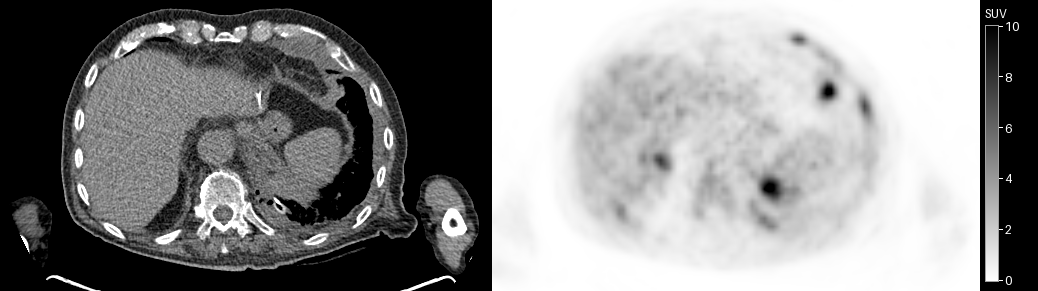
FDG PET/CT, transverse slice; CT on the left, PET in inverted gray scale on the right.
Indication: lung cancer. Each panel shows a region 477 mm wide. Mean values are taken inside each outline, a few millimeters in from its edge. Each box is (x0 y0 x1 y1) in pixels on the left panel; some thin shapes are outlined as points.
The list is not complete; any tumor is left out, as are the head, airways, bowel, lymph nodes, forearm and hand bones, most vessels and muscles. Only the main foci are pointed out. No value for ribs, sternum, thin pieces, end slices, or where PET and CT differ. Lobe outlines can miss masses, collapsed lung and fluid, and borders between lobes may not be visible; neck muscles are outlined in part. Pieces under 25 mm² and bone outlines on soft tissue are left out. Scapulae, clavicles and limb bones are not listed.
Level of the lung bases and upper abdomen.
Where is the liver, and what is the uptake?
At (80 50 263 231); SUVmean about 2.5 outside the foci.
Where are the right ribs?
At (116 41 138 55) and (85 64 96 85) and (76 110 82 128) and (76 149 81 166) and (77 184 87 203) and (102 223 122 237) and (154 230 178 243).
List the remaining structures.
Spleen: (284 127 341 188); SUVmean about 2.4
Stomach: (257 110 292 142); SUVmean about 2.8
Sternum: (213 30 240 41)
Inferior vena cava: (185 118 196 129)
Right deep back muscles: (174 233 219 254); SUVmean about 0.7
Vertebra: (197 172 252 237); SUVmean about 2.9
Left ribs: (331 49 352 68) and (370 83 381 105) and (385 127 392 148) and (377 166 384 185) and (246 204 273 234) and (353 206 370 226) and (305 233 327 243)
Left lower lobe: outline 350,160 353,164 370,167 372,173 362,189 366,195 363,202 353,201 344,210 343,222 319,228 336,211 318,198 329,197 346,184 345,179 352,176 352,167 347,165 and (341 80 370 140)
Aorta: (197 130 233 165); SUVmean about 1.9
Left deep back muscles: (230 233 284 252); SUVmean about 0.9
There is a focus of increased uptake in the chest, left of the midline, next to the left lower lobe (peak over SUV 10, where the scale ends), at (327 79 346 101). There is a focus of increased uptake in the liver (peak SUV 7.8 in this picture), at (158 152 178 171). There is a focus of increased uptake in the chest, left of the midline, next to the left lower lobe and a left rib (peak SUV 7.1 in this picture), at (366 95 378 118). Focal uptake in the lower chest or upper abdomen, left of the midline, at (300 35 313 43): peak SUV 6.6 in this picture. Focal uptake in the lower chest or upper abdomen, left of the midline, next to a left rib, at (267 215 283 228): peak SUV 5.2 in this picture. There is a focus of increased uptake in the liver (peak SUV 4.7 in this picture), at (148 153 154 162).
There is also increased uptake at (266 173 306 203) (peak over SUV 10, where the scale ends).